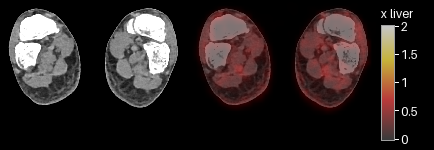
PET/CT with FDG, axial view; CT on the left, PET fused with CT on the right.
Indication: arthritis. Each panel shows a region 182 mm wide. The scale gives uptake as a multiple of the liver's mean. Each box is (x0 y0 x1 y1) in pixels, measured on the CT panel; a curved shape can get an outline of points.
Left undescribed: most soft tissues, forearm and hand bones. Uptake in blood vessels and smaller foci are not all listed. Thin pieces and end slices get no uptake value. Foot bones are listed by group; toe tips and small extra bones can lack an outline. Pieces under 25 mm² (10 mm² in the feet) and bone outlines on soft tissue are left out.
Ankle or foot level.
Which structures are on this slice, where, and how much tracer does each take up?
The left tarsal bones are at (126 14 170 75), mean uptake 0.1 times the liver's. The right tarsal bones are at (15 14 59 71), mean uptake 0.1 times the liver's.